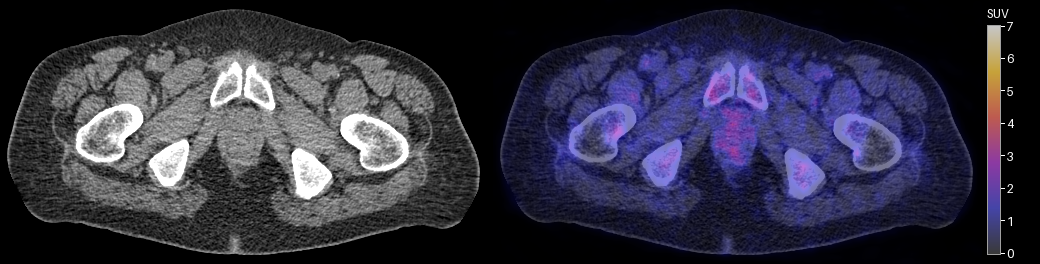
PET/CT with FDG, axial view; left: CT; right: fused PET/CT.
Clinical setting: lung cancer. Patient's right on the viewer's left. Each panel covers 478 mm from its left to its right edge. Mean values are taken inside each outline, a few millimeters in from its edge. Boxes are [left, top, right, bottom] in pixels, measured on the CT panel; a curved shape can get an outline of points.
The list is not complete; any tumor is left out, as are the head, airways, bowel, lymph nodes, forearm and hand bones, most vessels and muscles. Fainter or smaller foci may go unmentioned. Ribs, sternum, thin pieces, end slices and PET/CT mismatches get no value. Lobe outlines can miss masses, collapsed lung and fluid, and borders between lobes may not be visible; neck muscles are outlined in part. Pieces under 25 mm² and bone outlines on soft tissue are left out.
Pelvic level.
Structures:
Left gluteus maximus: [275, 170, 419, 224]; SUVmean about 0.7
Right gluteus maximus: [67, 165, 205, 217]; SUVmean about 0.6
Left iliopsoas: [338, 79, 368, 109]; SUVmean about 1.2
Right iliopsoas: [115, 68, 148, 101]; SUVmean about 1.3
Left ischium: [292, 148, 331, 198]; SUVmean about 1.6
Left pubic bone: [244, 62, 274, 111]; SUVmean about 1.9
Right ischium: [149, 139, 188, 186]; SUVmean about 1.6
Right pubic bone: [210, 61, 242, 106]; SUVmean about 2.1
Left femur: [340, 114, 408, 170]; SUVmean about 0.9
Right femur: [76, 103, 142, 162]; SUVmean about 1.1